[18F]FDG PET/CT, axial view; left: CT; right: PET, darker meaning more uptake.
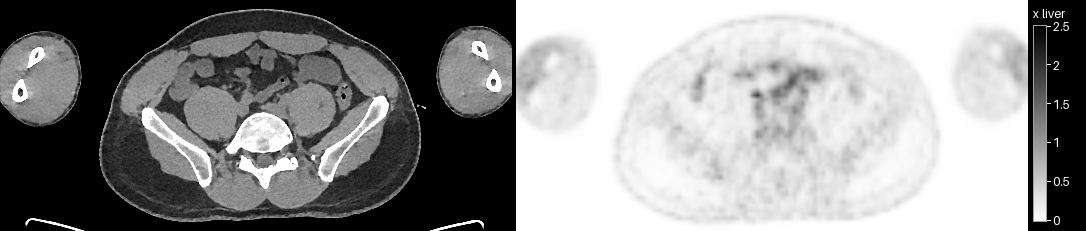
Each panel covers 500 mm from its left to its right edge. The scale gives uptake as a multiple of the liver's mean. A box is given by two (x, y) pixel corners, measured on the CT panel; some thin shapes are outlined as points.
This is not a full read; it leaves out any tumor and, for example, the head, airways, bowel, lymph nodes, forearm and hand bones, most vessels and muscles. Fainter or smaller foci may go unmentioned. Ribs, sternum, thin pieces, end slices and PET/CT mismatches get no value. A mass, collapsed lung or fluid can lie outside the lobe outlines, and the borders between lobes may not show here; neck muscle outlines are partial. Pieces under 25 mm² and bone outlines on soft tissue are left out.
Lower abdomen, at the iliac crests.
The left iliac artery is at (280, 93)-(290, 104). The right iliac artery is at (241, 92)-(253, 103). Left iliac vein at (261, 102)-(287, 117). The right iliac vein is at (235, 102)-(248, 115). The left deep back muscles are at (272, 169)-(319, 205), mean uptake 0.3 times the liver's. Right deep back muscles (214, 166)-(260, 206): mean uptake 0.3 times the liver's. The left gluteus medius is at (340, 127)-(380, 172), mean uptake 0.2 times the liver's. Right gluteus medius (144, 132)-(191, 180): mean uptake 0.2 times the liver's. Left psoas, (286, 85)-(331, 134), mean uptake 0.2 times the liver's. Left iliacus, outline (361, 104) (367, 106) (353, 128) (337, 140) (323, 143) (324, 136), mean uptake 0.3 times the liver's. The right iliopsoas is at (160, 89)-(236, 143), mean uptake 0.2 times the liver's. Left ilium outline (379, 94) (386, 95) (389, 101) (386, 114) (344, 152) (331, 182) (322, 182) (318, 169) (325, 149) (355, 130) (367, 114) (371, 101): mean uptake 0.4 times the liver's. Right ilium, outline (144, 104) (148, 104) (179, 138) (205, 150) (212, 172) (208, 188) (202, 188) (192, 164) (174, 145) (141, 123) (140, 109), mean uptake 0.4 times the liver's. Sacrum at (310, 154)-(317, 160). Vertebra (233, 114)-(292, 153) and outline (242, 160) (248, 160) (256, 170) (275, 167) (281, 160) (289, 161) (295, 168) (273, 174) (268, 186) (262, 188) (257, 177) (238, 169): mean uptake 0.6 times the liver's.